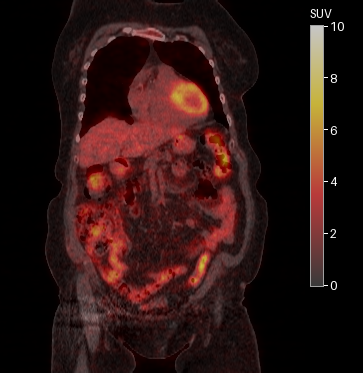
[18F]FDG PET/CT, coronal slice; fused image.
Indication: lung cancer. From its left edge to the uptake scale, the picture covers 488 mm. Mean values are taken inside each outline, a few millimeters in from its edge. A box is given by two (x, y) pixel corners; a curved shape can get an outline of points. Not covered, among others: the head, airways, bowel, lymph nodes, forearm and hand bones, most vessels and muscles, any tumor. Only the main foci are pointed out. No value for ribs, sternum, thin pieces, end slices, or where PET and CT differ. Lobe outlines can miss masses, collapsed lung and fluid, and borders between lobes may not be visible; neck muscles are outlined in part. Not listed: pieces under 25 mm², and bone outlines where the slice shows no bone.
The plane lies in the front part of the trunk.
The liver is at (79, 118)-(183, 168), SUVmean 2.7. Right lower lobe, outline (100, 109) (119, 109) (124, 111) (128, 114) (131, 123) (112, 115) (106, 115) (94, 125) (89, 126) (80, 136) (84, 114) (99, 111), SUVmean 1.1. Right middle lobe, (84, 69)-(134, 113), SUVmean 0.5. Left upper lobe, outline (155, 41) (160, 43) (176, 43) (180, 41) (195, 47) (201, 52) (201, 55) (211, 67) (220, 108) (227, 126) (220, 121) (216, 121) (215, 111) (199, 86) (176, 68) (160, 59) (160, 54) (153, 46), SUVmean 0.6. The right upper lobe is at (88, 37)-(148, 74), SUVmean 0.5. The pancreas is at (143, 152)-(171, 168), SUVmean 1.5. The stomach is at (172, 135)-(195, 153), SUVmean 2.9. Myocardium outline (179, 81) (193, 82) (203, 92) (208, 103) (208, 111) (203, 121) (188, 123) (172, 106) (169, 92) (172, 86): SUVmean 4.6. Right atrium (127, 73)-(149, 119): SUVmean 1.9. Left ventricle, (180, 86)-(204, 117), SUVmean 4.1. Right ventricle, (147, 67)-(187, 125), SUVmean 2.1. Portal and splenic vein: (153, 157)-(159, 164). Sternum: (135, 28)-(163, 40). Right ribs at (106, 36)-(116, 42) and (92, 51)-(96, 55) and (84, 64)-(89, 68) and (82, 79)-(86, 83) and (80, 94)-(84, 102) and (78, 112)-(82, 121) and (76, 135)-(78, 141). The left ribs are at (179, 36)-(187, 40) and (199, 47)-(203, 53) and (209, 60)-(213, 66) and (215, 77)-(218, 83) and (219, 94)-(223, 104) and (227, 114)-(230, 125).
There is a focus of increased uptake in the lower chest or upper abdomen, left of the midline (peak SUV 6.6 in this picture), at (208, 133)-(227, 166).
There is also increased uptake at (190, 255)-(207, 282), (110, 238)-(121, 269), (91, 225)-(104, 235), (106, 270)-(118, 282) and (215, 167)-(223, 177) (highest among them: peak SUV 7.1 in this picture), outside the named organs. Uptake is also increased at (89, 174)-(100, 186) (peak SUV 5.9 in this picture).